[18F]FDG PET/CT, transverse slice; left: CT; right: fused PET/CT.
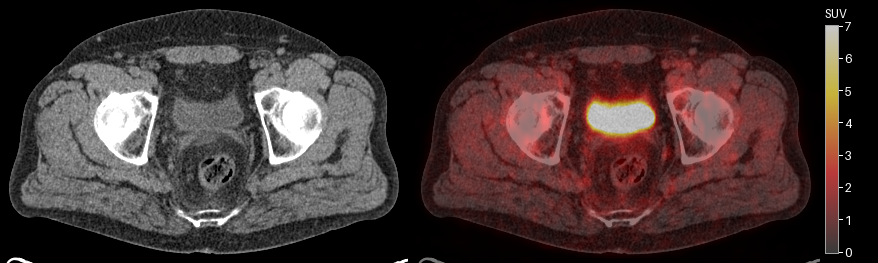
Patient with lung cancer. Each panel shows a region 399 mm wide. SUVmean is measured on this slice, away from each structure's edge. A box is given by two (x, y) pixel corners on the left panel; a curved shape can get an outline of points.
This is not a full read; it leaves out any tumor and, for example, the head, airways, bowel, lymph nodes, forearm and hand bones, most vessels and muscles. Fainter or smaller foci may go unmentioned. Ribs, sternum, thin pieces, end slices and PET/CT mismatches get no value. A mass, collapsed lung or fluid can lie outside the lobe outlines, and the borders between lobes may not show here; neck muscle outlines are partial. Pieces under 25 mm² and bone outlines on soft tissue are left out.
The slice passes through the pelvis.
[{"structure": "urinary bladder", "location": "(173, 92)-(243, 129)", "uptake": "peak over SUV 7, where the scale ends"}, {"structure": "left external iliac or femoral artery", "location": "(270, 62)-(281, 73)"}, {"structure": "right external iliac or femoral artery", "location": "(130, 66)-(141, 76)"}, {"structure": "left external iliac or femoral vein", "location": "(253, 69)-(269, 87)"}, {"structure": "right external iliac or femoral vein", "location": "(142, 71)-(156, 87)"}, {"structure": "left gluteus maximus", "location": "(234, 166)-(381, 228)", "uptake": "SUVmean about 0.7"}, {"structure": "right gluteus maximus", "location": "(28, 166)-(181, 231)", "uptake": "SUVmean about 0.8"}, {"structure": "left gluteus medius", "location": "(322, 99)-(369, 174)", "uptake": "SUVmean about 1.1"}, {"structure": "right gluteus medius", "location": "(37, 103)-(87, 176)", "uptake": "SUVmean about 1.1"}, {"structure": "left gluteus minimus", "location": "outline (337, 89) (343, 92) (343, 124) (335, 144) (323, 159) (304, 165) (305, 157) (330, 125) (333, 94)", "uptake": "SUVmean about 1.2"}, {"structure": "right gluteus minimus", "location": "(73, 102)-(113, 161)", "uptake": "SUVmean about 1.4"}, {"structure": "left iliopsoas", "location": "(271, 60)-(323, 88)", "uptake": "SUVmean about 0.9"}, {"structure": "right iliopsoas", "location": "(86, 65)-(141, 90)", "uptake": "SUVmean about 1.1"}, {"structure": "left ilium and acetabulum", "location": "(254, 86)-(319, 164)", "uptake": "SUVmean about 1.1"}, {"structure": "right ilium and acetabulum", "location": "(97, 91)-(158, 164)", "uptake": "SUVmean about 1.3"}, {"structure": "sacrum", "location": "(177, 209)-(238, 225)", "uptake": "SUVmean about 0.9"}, {"structure": "left femur", "location": "(281, 94)-(323, 136)", "uptake": "SUVmean about 0.7"}, {"structure": "right femur", "location": "(104, 110)-(124, 128)"}]